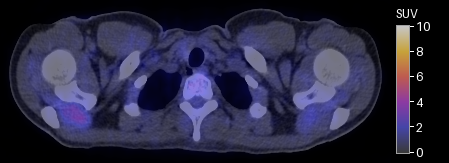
FDG PET/CT, transverse slice; fused image.
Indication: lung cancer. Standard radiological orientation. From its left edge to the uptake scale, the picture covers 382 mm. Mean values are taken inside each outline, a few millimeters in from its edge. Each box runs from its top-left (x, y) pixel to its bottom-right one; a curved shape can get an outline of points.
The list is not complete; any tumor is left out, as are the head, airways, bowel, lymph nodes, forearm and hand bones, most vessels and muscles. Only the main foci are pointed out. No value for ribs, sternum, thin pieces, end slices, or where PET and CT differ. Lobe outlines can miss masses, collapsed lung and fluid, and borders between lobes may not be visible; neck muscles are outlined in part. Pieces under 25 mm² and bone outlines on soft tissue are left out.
Level of the thoracic inlet.
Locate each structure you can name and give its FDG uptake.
[{"structure": "left upper lobe", "location": "(217, 72) to (250, 107)"}, {"structure": "right upper lobe", "location": "(139, 71) to (179, 108)", "uptake": "SUVmean about 0.6"}, {"structure": "left thyroid lobe", "location": "(195, 42) to (208, 57)"}, {"structure": "right thyroid lobe", "location": "(181, 41) to (194, 60)"}, {"structure": "left deep back muscles", "location": "(202, 114) to (230, 137)", "uptake": "SUVmean about 0.7"}, {"structure": "right deep back muscles", "location": "(162, 112) to (192, 134)", "uptake": "SUVmean about 0.9"}, {"structure": "left clavicle", "location": "(243, 46) to (266, 73)", "uptake": "SUVmean about 0.6"}, {"structure": "right clavicle", "location": "(120, 50) to (140, 78)"}, {"structure": "left humerus", "location": "(313, 48) to (349, 87)", "uptake": "SUVmean about 0.4"}, {"structure": "right humerus", "location": "(41, 49) to (76, 85)", "uptake": "SUVmean about 0.4"}, {"structure": "left scapula", "location": "(294, 79) to (338, 108) and (330, 108) to (349, 129)", "uptake": "SUVmean about 1.1"}, {"structure": "right scapula", "location": "(51, 78) to (95, 109) and (41, 106) to (58, 128)", "uptake": "SUVmean about 1.1"}, {"structure": "vertebra", "location": "(183, 74) to (212, 99) and outline (208, 101) (215, 101) (216, 107) (201, 118) (198, 126) (199, 137) (194, 139) (193, 120) (180, 108) (180, 104) (187, 103) (191, 108) (199, 109)", "uptake": "SUVmean about 2.1"}, {"structure": "right ribs", "location": "(136, 77) to (145, 87) and (125, 104) to (139, 114)"}, {"structure": "left ribs", "location": "(245, 77) to (256, 87) and (250, 104) to (264, 116)"}]
Focal uptake at the level of the lower neck or upper chest, 12 cm right of the midline, next to the right scapula, at (65, 105) to (85, 122): peak SUV 3.2 in this picture.